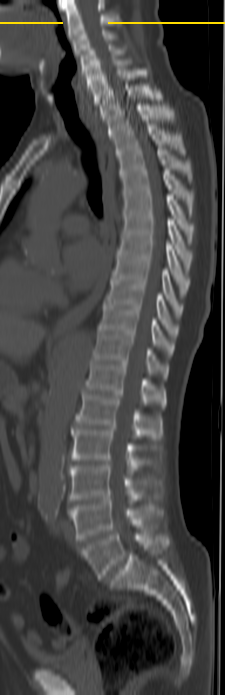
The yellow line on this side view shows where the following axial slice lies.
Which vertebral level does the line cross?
Level: C2.
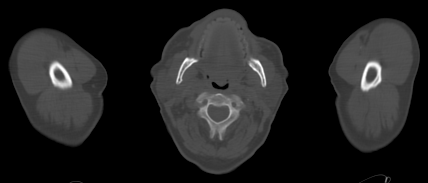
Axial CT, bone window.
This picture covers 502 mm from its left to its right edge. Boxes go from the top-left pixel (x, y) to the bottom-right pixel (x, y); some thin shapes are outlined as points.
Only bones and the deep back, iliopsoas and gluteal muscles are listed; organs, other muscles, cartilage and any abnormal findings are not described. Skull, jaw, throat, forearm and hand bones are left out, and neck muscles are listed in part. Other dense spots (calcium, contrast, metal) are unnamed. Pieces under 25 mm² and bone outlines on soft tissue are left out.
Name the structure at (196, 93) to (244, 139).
C2.
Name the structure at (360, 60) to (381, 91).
Left humerus.
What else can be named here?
Right humerus: (49, 60) to (72, 89)